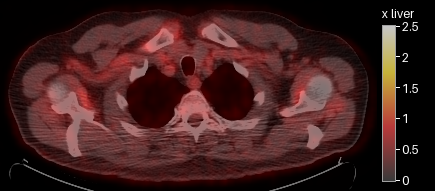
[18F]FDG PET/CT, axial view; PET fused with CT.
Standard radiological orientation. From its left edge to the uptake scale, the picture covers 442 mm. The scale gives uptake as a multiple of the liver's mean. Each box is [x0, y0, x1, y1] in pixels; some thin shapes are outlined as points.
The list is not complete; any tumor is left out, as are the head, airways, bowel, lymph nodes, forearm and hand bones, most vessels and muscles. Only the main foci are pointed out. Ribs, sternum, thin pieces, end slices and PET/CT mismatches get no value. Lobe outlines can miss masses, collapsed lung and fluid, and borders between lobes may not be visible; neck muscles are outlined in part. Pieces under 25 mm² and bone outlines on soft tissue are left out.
The slice passes through the thoracic inlet.
Left upper lobe, [203, 65, 252, 118], mean uptake 0.2 times the liver's. Right upper lobe, [128, 69, 188, 127], mean uptake 0.2 times the liver's. Left thyroid lobe: [189, 43, 207, 67]. Right thyroid lobe: [169, 45, 188, 62]. Left deep back muscles, [200, 131, 225, 152], mean uptake 0.3 times the liver's. Right deep back muscles, [163, 132, 192, 155], mean uptake 0.3 times the liver's. Left clavicle at [203, 25, 237, 46]. The right clavicle is at [142, 28, 172, 51], mean uptake 0.5 times the liver's. The left humerus is at [304, 73, 332, 106], mean uptake 0.1 times the liver's. The right humerus is at [48, 84, 71, 103]. Left scapula, [281, 90, 321, 116] and [307, 125, 324, 147], mean uptake 0.3 times the liver's. Right scapula outline 72,92 81,106 94,110 92,119 98,124 87,121 81,123 76,137 79,151 77,155 71,154 66,144 66,132 72,118 67,113 58,113 52,107 55,101 64,99: mean uptake 0.4 times the liver's. Vertebrae (parts of two levels), [179, 91, 208, 112] and outline 204,113 222,129 205,128 196,139 184,129 170,132 182,121 183,114 189,114 186,122 196,129 201,124, mean uptake 0.6 times the liver's. Right ribs: [130, 61, 146, 81] and [117, 95, 127, 109] and [170, 109, 179, 123] and [122, 123, 145, 136]. The left ribs are at [234, 63, 247, 76] and [254, 92, 263, 105] and outline 210,108 229,121 252,119 257,119 257,121 249,128 223,127 210,114.